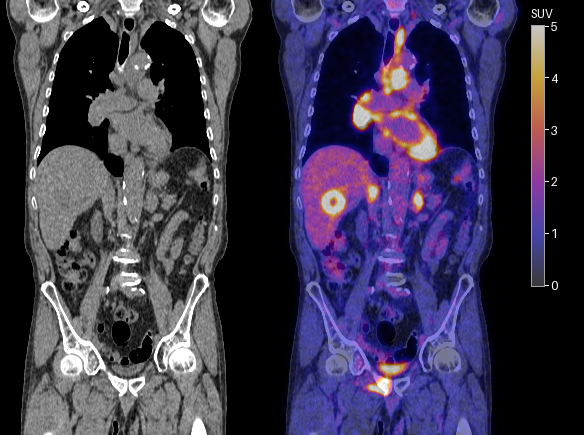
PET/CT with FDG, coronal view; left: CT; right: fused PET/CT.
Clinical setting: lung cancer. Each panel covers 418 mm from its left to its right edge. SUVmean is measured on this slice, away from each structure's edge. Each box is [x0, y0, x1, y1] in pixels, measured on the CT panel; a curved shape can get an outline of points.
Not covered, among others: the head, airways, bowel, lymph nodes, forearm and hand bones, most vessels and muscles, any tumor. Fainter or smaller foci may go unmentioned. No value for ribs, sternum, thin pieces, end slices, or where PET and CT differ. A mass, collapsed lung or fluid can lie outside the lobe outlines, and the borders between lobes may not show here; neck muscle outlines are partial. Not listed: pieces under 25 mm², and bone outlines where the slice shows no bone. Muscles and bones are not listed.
The plane lies in the middle of the trunk.
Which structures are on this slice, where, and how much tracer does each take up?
Structures:
Left adrenal gland: [145, 189, 157, 213]; no mean, as the focus overlaps it
Urinary bladder: [112, 364, 142, 376]; peak over SUV 5, where the scale ends
Liver: [35, 144, 107, 248]; SUVmean about 2.1
Left lower lobe: [171, 116, 209, 156]; SUVmean about 0.4
Right lower lobe: outline 55,120 76,122 77,124 89,126 95,131 98,131 107,122 105,153 107,156 119,157 122,163 121,173 119,175 113,173 107,168 104,156 100,156 93,149 78,143 55,145 38,160 38,154 41,151 41,144 45,136 46,124; SUVmean about 0.4
Right middle lobe: [46, 111, 87, 125]
Left upper lobe: [142, 22, 202, 130]; SUVmean about 0.4
Right upper lobe: [48, 19, 117, 117]; SUVmean about 0.3
Pancreas: [161, 195, 175, 209]; SUVmean about 1.4
Stomach: [148, 171, 167, 186]; SUVmean about 2.0
Myocardium: [146, 129, 169, 156]; over SUV 5, where the scale ends
Left atrium: [114, 111, 156, 143]; SUVmean about 2.1
Right atrium: [110, 135, 123, 147]
Left ventricle: [149, 135, 156, 143]
Aorta: [122, 157, 143, 220] and [129, 54, 150, 78]; SUVmean about 1.7
Left iliac artery: [130, 287, 143, 295]
Left external iliac artery: [154, 334, 159, 338]
Right iliac artery: [101, 287, 108, 293]
Right external iliac artery: [93, 337, 97, 340]
Left iliac vein: [120, 285, 133, 295]
Left external iliac or femoral vein: [154, 339, 157, 344]
Right common iliac vein: [110, 277, 117, 290]
Right external iliac or femoral vein: [93, 341, 101, 348]
Inferior vena cava: [102, 178, 114, 218] and [108, 137, 126, 155]
Portal and splenic vein: [159, 193, 164, 196]
Pulmonary artery: [98, 94, 134, 111] and [138, 81, 152, 96]; SUVmean about 1.8
Focal uptake over the right pubic bone, at [102, 377, 123, 395]: peak over SUV 5, where the scale ends. Increased uptake in the right lung field, in or next to the right upper lobe covers [87, 92, 110, 130] (peak over SUV 5, where the scale ends). There is a focus of increased uptake in the chest, near the midline (peak over SUV 5, where the scale ends), at [130, 26, 139, 55]. There is a focus of increased uptake in the chest, near the midline, next to the pulmonary artery and the aorta (peak over SUV 5, where the scale ends), at [116, 66, 142, 93]. A focus of increased uptake lies over the inferior vena cava, at [103, 186, 111, 198]; peak over SUV 5, where the scale ends. Focal uptake in the left adrenal gland, at [148, 193, 156, 207]: peak over SUV 5, where the scale ends.
There is increased uptake at [56, 189, 79, 215] (peak over SUV 5, where the scale ends).